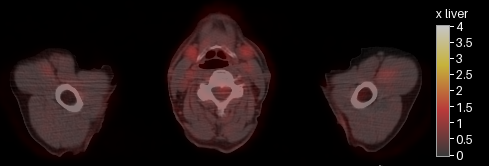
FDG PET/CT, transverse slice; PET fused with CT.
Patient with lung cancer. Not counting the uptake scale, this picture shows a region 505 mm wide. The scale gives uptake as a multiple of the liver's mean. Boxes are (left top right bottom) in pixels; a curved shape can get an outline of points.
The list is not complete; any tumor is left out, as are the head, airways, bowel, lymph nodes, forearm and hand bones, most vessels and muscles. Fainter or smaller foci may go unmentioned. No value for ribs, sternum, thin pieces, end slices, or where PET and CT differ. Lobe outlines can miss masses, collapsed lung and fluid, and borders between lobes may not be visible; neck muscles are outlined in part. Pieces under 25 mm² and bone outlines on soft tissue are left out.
Middle of the neck.
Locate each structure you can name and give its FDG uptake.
[{"structure": "left humerus", "location": "(351 81 377 108)", "uptake": "mean uptake 0.4 times the liver's"}, {"structure": "right humerus", "location": "(55 84 82 111)", "uptake": "mean uptake 0.3 times the liver's"}, {"structure": "cervical vertebrae (parts of two levels)", "location": "(213 70 230 79) and outline 230,76 233,79 238,77 233,81 235,85 243,84 242,94 231,98 220,115 215,102 210,98 200,98 197,92 201,84 209,83 211,77 226,82"}]